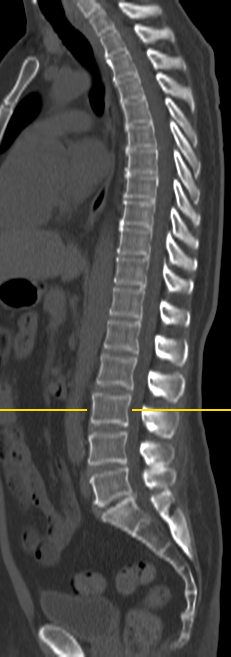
The yellow line on this side view shows where the following axial slice lies.
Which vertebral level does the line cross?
Level: L3.
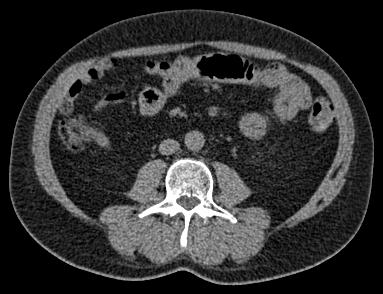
Axial CT, soft-tissue window.
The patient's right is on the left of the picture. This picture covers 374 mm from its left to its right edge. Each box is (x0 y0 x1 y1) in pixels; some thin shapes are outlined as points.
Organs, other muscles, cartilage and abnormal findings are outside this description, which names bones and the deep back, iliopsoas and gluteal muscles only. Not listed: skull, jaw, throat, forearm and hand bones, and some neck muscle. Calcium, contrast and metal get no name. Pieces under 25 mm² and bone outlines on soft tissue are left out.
The L3 vertebra is at outline 179,160 195,160 208,168 212,179 212,201 235,219 232,221 215,213 202,216 193,212 189,216 184,246 181,244 185,227 183,212 172,215 156,210 139,216 142,211 164,201 167,196 165,176. Left deep back muscles at (192 219 260 263). Right deep back muscles: (112 217 180 260). Left psoas at (215 164 246 206). Right psoas: (132 160 163 203).